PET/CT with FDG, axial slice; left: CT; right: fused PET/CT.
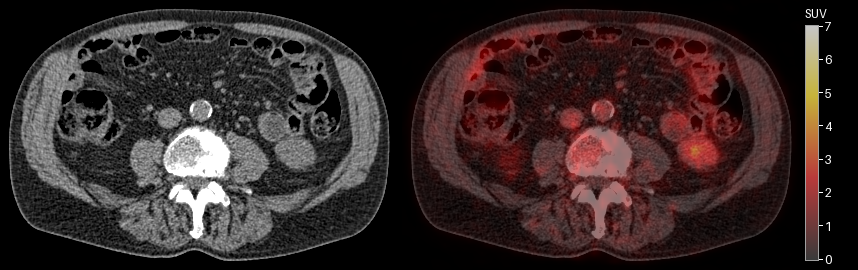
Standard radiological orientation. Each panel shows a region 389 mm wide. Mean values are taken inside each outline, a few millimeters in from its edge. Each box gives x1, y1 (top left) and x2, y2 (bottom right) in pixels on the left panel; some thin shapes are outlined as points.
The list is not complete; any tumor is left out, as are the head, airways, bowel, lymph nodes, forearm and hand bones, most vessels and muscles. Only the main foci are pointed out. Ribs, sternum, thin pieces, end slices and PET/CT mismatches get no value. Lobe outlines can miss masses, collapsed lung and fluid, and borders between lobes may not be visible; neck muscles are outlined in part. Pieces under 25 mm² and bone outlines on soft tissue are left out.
Abdomen.
| Structure | Location | Uptake |
|---|---|---|
| left kidney | x1=275 y1=138 x2=314 y2=168 | SUVmean about 2.5 |
| aorta | x1=189 y1=100 x2=211 y2=120 | SUVmean about 1.6 |
| inferior vena cava | x1=158 y1=107 x2=180 y2=126 | SUVmean about 1.7 |
| left deep back muscles | x1=206 y1=200 x2=270 y2=246 | SUVmean about 0.7 |
| right deep back muscles | x1=123 y1=204 x2=190 y2=245 | SUVmean about 0.6 |
| left psoas | x1=229 y1=135 x2=265 y2=180 | SUVmean about 0.7 |
| right psoas | x1=131 y1=140 x2=160 y2=182 | SUVmean about 0.7 |
| vertebrae (parts of two levels) | x1=165 y1=130 x2=225 y2=176 and x1=209 y1=181 x2=228 y2=205 and x1=169 y1=186 x2=182 y2=199 and x1=241 y1=187 x2=250 y2=193 and outline 206,189 213,194 215,202 205,204 200,215 202,229 199,236 194,237 191,234 194,212 187,202 177,202 177,195 184,190 196,201 | SUVmean about 1.4 |